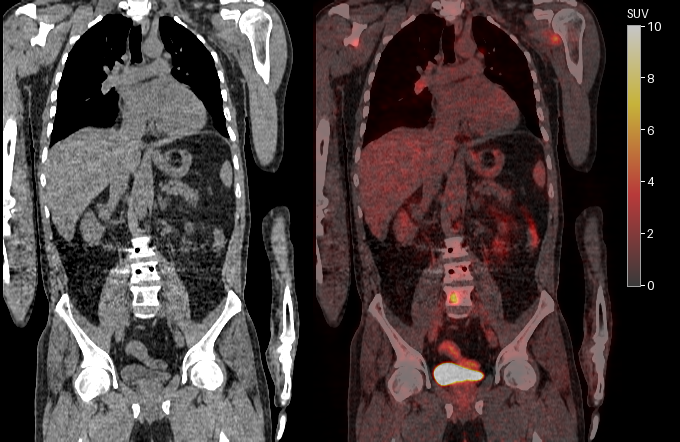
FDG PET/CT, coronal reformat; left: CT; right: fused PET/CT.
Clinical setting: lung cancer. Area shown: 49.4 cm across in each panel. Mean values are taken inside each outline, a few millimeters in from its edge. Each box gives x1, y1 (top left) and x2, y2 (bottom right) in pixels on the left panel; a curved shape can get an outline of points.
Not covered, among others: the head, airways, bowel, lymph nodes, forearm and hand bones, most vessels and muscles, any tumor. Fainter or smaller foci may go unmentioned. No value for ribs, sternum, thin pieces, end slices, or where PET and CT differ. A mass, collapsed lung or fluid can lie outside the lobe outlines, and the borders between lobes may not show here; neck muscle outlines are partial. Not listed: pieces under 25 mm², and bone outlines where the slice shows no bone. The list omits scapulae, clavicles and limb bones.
The plane lies in the middle of the trunk.
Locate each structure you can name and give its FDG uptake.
| Structure | Location | Uptake |
|---|---|---|
| left adrenal gland | x1=158 y1=193 x2=168 y2=209 | - |
| left kidney | x1=185 y1=221 x2=193 y2=231 and x1=180 y1=238 x2=191 y2=244 | - |
| right kidney | x1=79 y1=210 x2=102 y2=244 and x1=96 y1=202 x2=101 y2=207 | - |
| liver | x1=46 y1=127 x2=142 y2=241 and x1=154 y1=139 x2=170 y2=145 | SUVmean about 1.6 |
| right lower lobe | x1=49 y1=88 x2=117 y2=145 | SUVmean about 0.5 |
| right middle lobe | x1=77 y1=82 x2=100 y2=93 and x1=102 y1=92 x2=110 y2=95 | - |
| left upper lobe | outline 161,17 168,17 183,26 200,41 205,50 212,56 213,66 219,81 219,95 221,96 221,108 227,136 220,134 215,128 213,116 206,109 201,99 192,91 191,86 188,83 176,80 173,76 173,69 176,71 180,69 173,65 170,49 167,48 166,50 162,42 161,34 159,33 159,19 | SUVmean about 0.4 |
| right upper lobe | x1=59 y1=15 x2=130 y2=89 | SUVmean about 0.4 |
| pancreas | x1=167 y1=182 x2=198 y2=205 | SUVmean about 1.0 |
| spleen | x1=219 y1=159 x2=231 y2=186 | SUVmean about 1.8 |
| stomach | x1=151 y1=148 x2=191 y2=177 | SUVmean about 1.1 |
| myocardium | outline 171,84 183,84 189,88 198,97 205,109 203,124 190,134 171,136 170,134 164,134 156,126 158,122 168,129 182,129 193,124 198,115 198,109 190,96 182,91 168,91 | SUVmean about 0.8 |
| left atrium | x1=124 y1=82 x2=167 y2=119 | SUVmean about 1.2 |
| right atrium | x1=126 y1=110 x2=144 y2=126 | SUVmean about 1.1 |
| left ventricle | x1=159 y1=92 x2=197 y2=128 | SUVmean about 1.3 |
| aorta | x1=131 y1=163 x2=152 y2=216 and x1=143 y1=39 x2=161 y2=55 | SUVmean about 1.2 |
| left iliac or femoral artery | x1=165 y1=305 x2=170 y2=316 | - |
| left iliac or femoral vein | x1=173 y1=328 x2=183 y2=345 and x1=158 y1=305 x2=165 y2=317 | SUVmean about 1.6 |
| right iliac or femoral vein | x1=115 y1=303 x2=128 y2=340 | SUVmean about 1.6 |
| inferior vena cava | x1=110 y1=161 x2=128 y2=203 and x1=118 y1=114 x2=144 y2=145 | SUVmean about 1.1 |
| portal and splenic vein | x1=161 y1=184 x2=169 y2=190 | - |
| pulmonary artery | x1=108 y1=60 x2=167 y2=85 | SUVmean about 1.3 |
| left gluteus medius | x1=232 y1=313 x2=249 y2=362 | SUVmean about 0.8 |
| right gluteus medius | x1=48 y1=315 x2=66 y2=379 | SUVmean about 0.8 |
| left gluteus minimus | x1=217 y1=324 x2=236 y2=366 | SUVmean about 0.7 |
| right gluteus minimus | x1=65 y1=330 x2=80 y2=374 | SUVmean about 0.7 |
| left iliopsoas | outline 162,258 169,262 175,274 179,277 185,290 189,316 192,322 197,322 205,317 215,303 224,298 224,308 221,316 194,344 187,344 182,331 169,314 164,297 164,277 161,274 161,266 159,265 and x1=213 y1=395 x2=219 y2=407 | SUVmean about 0.7 |
| right iliopsoas | x1=73 y1=258 x2=128 y2=349 and x1=82 y1=408 x2=87 y2=417 | SUVmean about 0.7 |
| left hip bone | outline 230,290 237,296 240,302 240,310 225,322 216,335 212,348 213,359 203,360 198,362 196,366 188,368 185,383 183,383 183,361 186,352 203,338 203,335 211,329 224,312 and x1=161 y1=399 x2=169 y2=413 | SUVmean about 1.1 |
| right hip bone | outline 63,294 66,294 69,312 75,323 98,348 105,352 111,361 116,387 112,385 112,378 107,377 99,370 83,370 81,365 84,356 81,348 65,320 55,310 and x1=132 y1=403 x2=139 y2=417 | SUVmean about 1.0 |
| sacrum | x1=137 y1=315 x2=146 y2=317 | - |
| vertebrae (parts of five levels) | x1=126 y1=0 x2=145 y2=14 and x1=135 y1=17 x2=139 y2=18 and x1=130 y1=238 x2=152 y2=256 and x1=131 y1=262 x2=157 y2=282 and x1=131 y1=287 x2=158 y2=304 | SUVmean about 1.9 outside the focus |
| right ribs | x1=119 y1=2 x2=126 y2=8 and x1=88 y1=17 x2=101 y2=27 and x1=70 y1=36 x2=79 y2=42 and x1=62 y1=54 x2=67 y2=63 and x1=56 y1=73 x2=60 y2=83 and x1=51 y1=92 x2=55 y2=102 and x1=49 y1=107 x2=55 y2=115 and x1=47 y1=124 x2=52 y2=136 and x1=42 y1=146 x2=46 y2=160 and x1=40 y1=174 x2=44 y2=184 and x1=45 y1=206 x2=48 y2=216 | - |
| left ribs | x1=173 y1=17 x2=186 y2=27 and x1=196 y1=36 x2=204 y2=42 and x1=211 y1=52 x2=216 y2=61 and x1=218 y1=71 x2=223 y2=81 and x1=220 y1=90 x2=226 y2=100 and x1=224 y1=109 x2=229 y2=119 and x1=227 y1=127 x2=234 y2=139 and x1=234 y1=154 x2=237 y2=168 and x1=236 y1=184 x2=240 y2=196 | - |
Focal uptake in the spine, at x1=136 y1=292 x2=144 y2=302: peak SUV 7.7 in this picture. There is a focus of increased uptake at the level of the chest, 17 cm left of the midline (peak SUV 5.0 in this picture), at x1=237 y1=34 x2=246 y2=42. Focal uptake at the level of the chest, 15 cm right of the midline, at x1=39 y1=39 x2=44 y2=46: peak SUV 3.5 in this picture. A focus of increased uptake lies in the chest, right of the midline, next to the right middle lobe and the right upper lobe, at x1=103 y1=81 x2=106 y2=89; peak SUV 3.4 in this picture.
Further areas of uptake in the abdomen or pelvis: x1=120 y1=361 x2=170 y2=385 and x1=135 y1=346 x2=143 y2=355; highest among them: peak over SUV 10, where the scale ends.